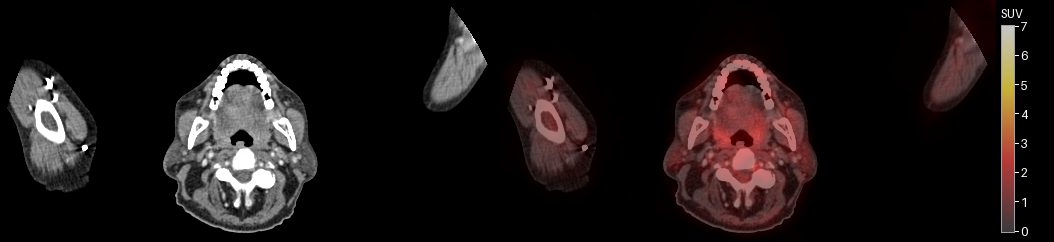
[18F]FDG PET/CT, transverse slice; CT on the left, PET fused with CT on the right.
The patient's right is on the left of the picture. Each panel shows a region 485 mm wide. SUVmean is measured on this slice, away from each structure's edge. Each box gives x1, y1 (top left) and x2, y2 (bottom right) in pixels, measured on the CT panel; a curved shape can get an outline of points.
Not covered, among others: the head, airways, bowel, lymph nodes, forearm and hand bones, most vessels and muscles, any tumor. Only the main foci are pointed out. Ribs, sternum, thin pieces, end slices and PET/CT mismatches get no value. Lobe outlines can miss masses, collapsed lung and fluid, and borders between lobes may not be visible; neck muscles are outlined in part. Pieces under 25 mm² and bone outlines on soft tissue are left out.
Level of the upper cervical spine.
[{"structure": "right humerus", "location": "x1=34 y1=98 x2=64 y2=143", "uptake": "SUVmean 1.1"}, {"structure": "cervical vertebrae (parts of two levels)", "location": "x1=234 y1=149 x2=253 y2=168 and x1=216 y1=169 x2=227 y2=179 and x1=257 y1=169 x2=273 y2=187 and outline 227,172 242,185 246,185 259,174 266,180 267,185 253,186 247,197 250,205 245,204 247,194 239,190 239,205 236,207 234,202 239,194 229,182 222,179 222,175"}]